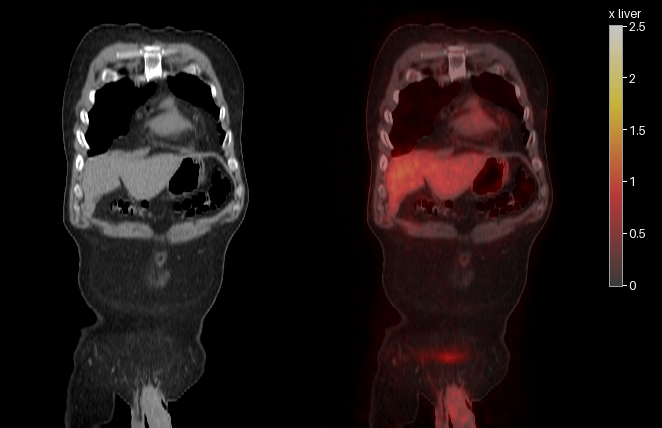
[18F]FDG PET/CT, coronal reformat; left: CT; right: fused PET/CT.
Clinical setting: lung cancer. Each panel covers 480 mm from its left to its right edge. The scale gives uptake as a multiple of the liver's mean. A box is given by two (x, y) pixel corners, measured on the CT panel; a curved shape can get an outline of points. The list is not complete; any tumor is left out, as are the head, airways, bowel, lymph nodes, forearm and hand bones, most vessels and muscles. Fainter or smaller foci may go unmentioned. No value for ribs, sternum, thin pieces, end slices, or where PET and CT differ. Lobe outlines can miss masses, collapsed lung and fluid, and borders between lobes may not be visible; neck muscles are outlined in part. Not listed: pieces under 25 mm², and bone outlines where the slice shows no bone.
The plane lies in the front part of the trunk.
Outlined structures:
Gallbladder: (94, 197)-(99, 202)
Liver: (82, 150)-(182, 215); mean uptake on this slice 0.9 times the whole liver's mean
Middle lobe of the right lung: (86, 103)-(137, 155); about 0.2 x liver
Upper lobe of the left lung: (168, 75)-(219, 118) and (219, 125)-(224, 143); about 0.1 x liver
Upper lobe of the right lung: (96, 81)-(138, 105) and (141, 84)-(155, 99); about 0.2 x liver
Stomach with its contents: (165, 156)-(204, 196); about 0.3 x liver
Right ventricle: (153, 100)-(191, 133)
Sternum: (144, 47)-(161, 80)
Right ribs: (102, 72)-(113, 80) and (90, 91)-(94, 102) and (81, 112)-(88, 124) and (78, 131)-(88, 146) and (76, 156)-(82, 168)
Left ribs: (211, 87)-(215, 96) and (220, 106)-(224, 118) and (222, 131)-(230, 146) and (230, 159)-(236, 165)